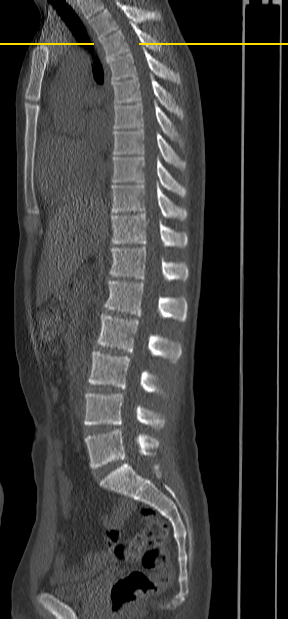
The yellow line on this side view shows where the following axial slice lies.
The slice is at T4.
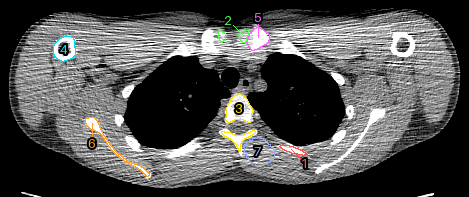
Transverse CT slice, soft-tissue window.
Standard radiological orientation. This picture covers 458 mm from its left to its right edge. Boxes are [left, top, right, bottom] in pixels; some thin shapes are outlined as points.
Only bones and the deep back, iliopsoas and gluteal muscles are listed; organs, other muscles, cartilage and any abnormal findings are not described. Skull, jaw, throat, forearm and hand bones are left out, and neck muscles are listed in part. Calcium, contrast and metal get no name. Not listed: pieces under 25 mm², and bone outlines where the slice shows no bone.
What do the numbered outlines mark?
1: left 5th rib
2: sternum
3: T4 vertebra
4: right humerus
5: left clavicle
6: right scapula
7: left deep back muscles
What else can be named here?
Left 1st rib: [280, 41, 302, 55]
Left 2nd rib: [333, 73, 343, 83]
Left 3rd rib: [347, 106, 353, 116]
Left 4th rib: [334, 131, 344, 141]
Right 1st rib: [169, 44, 190, 55]
Right 2nd rib: [123, 86, 131, 96]
Right 3rd rib: [115, 115, 122, 124]
Right 4th rib: [126, 137, 139, 149]
Right 5th rib: [172, 141, 199, 156]
Right clavicle: [199, 29, 220, 52]
Left humerus: [390, 32, 414, 57]
Left scapula: outline 376,108 383,109 382,116 370,125 353,149 339,161 316,172 323,164 337,160 354,143 365,128 371,112
Right deep back muscles: [201, 138, 234, 163]